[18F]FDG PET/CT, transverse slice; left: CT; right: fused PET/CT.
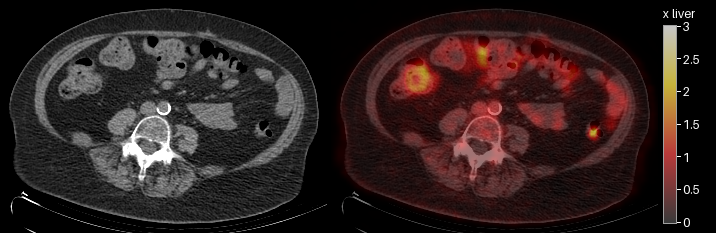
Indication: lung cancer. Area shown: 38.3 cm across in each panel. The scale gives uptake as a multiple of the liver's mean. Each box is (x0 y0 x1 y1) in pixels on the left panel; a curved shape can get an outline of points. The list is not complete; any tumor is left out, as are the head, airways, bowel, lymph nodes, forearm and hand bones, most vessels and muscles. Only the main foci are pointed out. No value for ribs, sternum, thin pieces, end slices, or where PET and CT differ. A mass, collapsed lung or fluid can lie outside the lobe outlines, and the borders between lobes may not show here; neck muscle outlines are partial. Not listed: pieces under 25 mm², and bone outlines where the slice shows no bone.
Abdomen.
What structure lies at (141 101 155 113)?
Inferior vena cava.
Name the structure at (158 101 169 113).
Aorta.
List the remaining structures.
Vertebra: outline 150,116 158,116 166,121 169,128 168,146 184,159 172,157 168,162 154,160 145,168 144,176 140,179 141,167 137,157 130,153 125,155 122,143 132,135 142,119; mean uptake 0.7 times the liver's
Right deep back muscles: (91 149 136 187); mean uptake 0.4 times the liver's
Right psoas: (109 109 135 135); mean uptake 0.5 times the liver's
Left deep back muscles: (147 164 193 197); mean uptake 0.3 times the liver's
Left psoas: (177 125 196 152); mean uptake 0.3 times the liver's